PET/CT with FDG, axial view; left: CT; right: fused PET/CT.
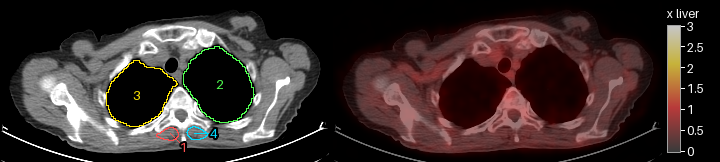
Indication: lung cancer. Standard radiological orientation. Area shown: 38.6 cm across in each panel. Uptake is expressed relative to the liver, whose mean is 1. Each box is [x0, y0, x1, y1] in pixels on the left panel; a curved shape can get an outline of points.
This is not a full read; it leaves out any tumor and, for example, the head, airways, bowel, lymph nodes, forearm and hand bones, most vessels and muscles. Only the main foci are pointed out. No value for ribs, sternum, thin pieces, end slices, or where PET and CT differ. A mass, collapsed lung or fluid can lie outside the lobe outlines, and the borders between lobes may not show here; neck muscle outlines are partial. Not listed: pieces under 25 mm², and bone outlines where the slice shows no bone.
Chest.
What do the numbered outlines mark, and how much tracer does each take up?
1: right deep back muscles
2: left upper lobe, mean uptake 0.2 times the liver's
3: right upper lobe, mean uptake 0.2 times the liver's
4: left deep back muscles
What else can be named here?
Left clavicle: [182, 38, 198, 48]
Right clavicle: [136, 40, 157, 55]
Right humerus: [39, 76, 60, 96]
Left scapula: outline 286,77 289,81 279,88 275,102 264,121 268,129 274,130 273,134 244,140 244,133 254,130 264,118 274,98 276,81
Right scapula: outline 61,83 66,85 68,92 97,121 112,129 116,141 108,134 104,135 106,134 88,120 79,123 79,140 68,136 72,130 67,120 67,108 55,104 51,99; mean uptake 0.4 times the liver's
Sternum: [146, 26, 195, 41]
Vertebrae (parts of two levels): [167, 87, 191, 107] and outline 189,105 192,113 206,123 208,126 206,129 194,123 184,128 170,124 160,131 155,129 171,111 182,123 188,116 183,107
Right ribs: [110, 59, 127, 78] and [100, 94, 105, 105] and outline 164,107 167,108 167,113 155,127 147,131 132,133 134,129 148,124 157,118 and [107, 119, 117, 127]
Left ribs: [206, 33, 224, 46] and [246, 65, 254, 80] and [253, 94, 259, 105] and [193, 103, 203, 117] and [225, 118, 247, 128] and [203, 119, 209, 124]